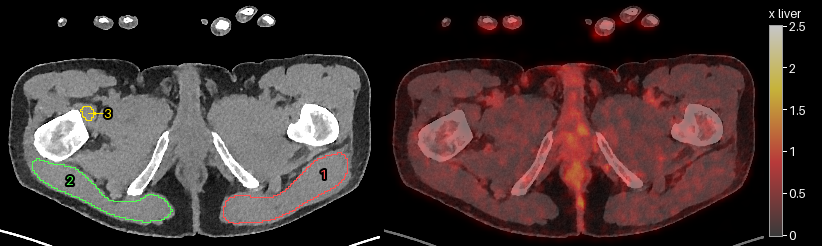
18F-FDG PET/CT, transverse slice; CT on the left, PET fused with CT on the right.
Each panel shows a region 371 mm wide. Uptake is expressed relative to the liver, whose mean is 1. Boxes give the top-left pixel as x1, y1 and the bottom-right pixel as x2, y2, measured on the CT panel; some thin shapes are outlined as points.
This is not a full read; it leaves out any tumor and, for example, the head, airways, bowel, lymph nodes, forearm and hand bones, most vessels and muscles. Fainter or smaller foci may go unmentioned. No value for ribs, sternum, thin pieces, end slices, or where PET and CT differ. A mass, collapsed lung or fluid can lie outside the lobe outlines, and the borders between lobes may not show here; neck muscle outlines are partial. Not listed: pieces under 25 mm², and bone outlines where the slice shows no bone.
The slice passes through the pelvis.
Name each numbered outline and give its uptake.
1: left gluteus maximus, mean uptake 0.3 times the liver's
2: right gluteus maximus, mean uptake 0.3 times the liver's
3: right iliopsoas
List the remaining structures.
Left iliopsoas: x1=288 y1=107 x2=296 y2=113
Left inferior pubic (ischiopubic) ramus and ischium: outline 215,134 228,149 231,158 256,180 256,185 246,187 233,175 218,152; mean uptake 0.6 times the liver's
Right inferior pubic (ischiopubic) ramus and ischium: outline 163,134 166,134 166,145 156,170 140,193 132,195 129,188 151,162 155,146; mean uptake 0.6 times the liver's
Left femur: x1=289 y1=103 x2=338 y2=144; mean uptake 0.5 times the liver's
Right femur: x1=35 y1=110 x2=90 y2=161; mean uptake 0.4 times the liver's